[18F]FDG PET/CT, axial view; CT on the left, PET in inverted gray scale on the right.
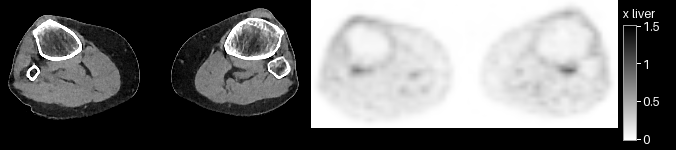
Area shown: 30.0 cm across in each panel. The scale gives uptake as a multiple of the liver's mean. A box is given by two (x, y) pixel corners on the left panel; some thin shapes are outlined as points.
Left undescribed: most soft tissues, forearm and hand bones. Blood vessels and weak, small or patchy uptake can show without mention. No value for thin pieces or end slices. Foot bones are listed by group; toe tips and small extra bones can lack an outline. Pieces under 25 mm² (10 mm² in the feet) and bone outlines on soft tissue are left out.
Level of the knees.
| Structure | Location | Uptake |
|---|---|---|
| left fibula | (269, 58)-(289, 78) | mean uptake 0.1 times the liver's |
| right fibula | (26, 65)-(39, 80) | - |
| left tibia | (224, 18)-(283, 60) | mean uptake 0.1 times the liver's |
| right tibia | (32, 19)-(82, 60) | mean uptake 0.1 times the liver's |